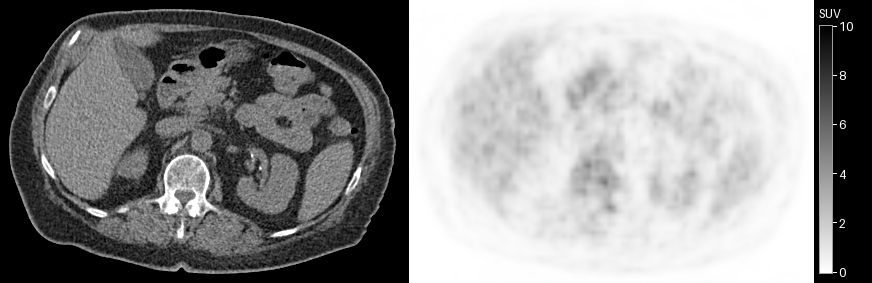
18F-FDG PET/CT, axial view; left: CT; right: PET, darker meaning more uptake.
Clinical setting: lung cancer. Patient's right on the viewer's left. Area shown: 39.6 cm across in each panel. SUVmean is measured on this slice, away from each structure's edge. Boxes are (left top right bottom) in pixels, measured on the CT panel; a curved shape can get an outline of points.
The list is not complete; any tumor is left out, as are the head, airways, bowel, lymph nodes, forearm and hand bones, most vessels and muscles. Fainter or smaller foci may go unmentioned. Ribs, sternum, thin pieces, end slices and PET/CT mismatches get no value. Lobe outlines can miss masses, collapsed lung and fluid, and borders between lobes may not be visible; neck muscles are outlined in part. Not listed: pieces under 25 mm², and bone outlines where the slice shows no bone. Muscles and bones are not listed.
Abdomen.
| Structure | Location | Uptake |
|---|---|---|
| gallbladder | (114 38 154 89) | SUVmean 0.9 |
| left kidney | (237 153 299 214) | SUVmean 2.0 |
| right kidney | (117 147 147 178) | - |
| liver | (44 32 159 198) | SUVmean 2.0 |
| pancreas | (183 76 228 117) | SUVmean 2.3 |
| spleen | (298 141 353 220) | SUVmean 1.9 |
| stomach | (168 44 250 84) | SUVmean 1.7; within 1 cm of its outline or inside it: peak SUV 4.1 in this picture |
| aorta | (191 130 213 151) | SUVmean 1.8 |
| inferior vena cava | (155 116 187 134) | SUVmean 1.6 |